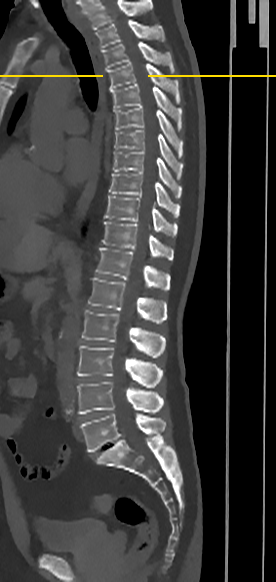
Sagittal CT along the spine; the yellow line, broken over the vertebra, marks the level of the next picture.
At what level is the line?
Level: T4.
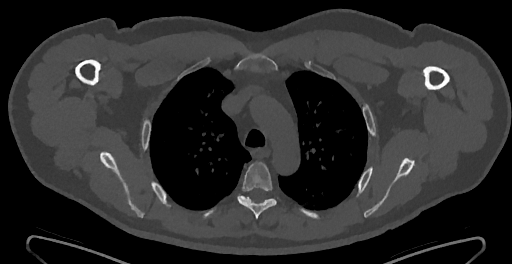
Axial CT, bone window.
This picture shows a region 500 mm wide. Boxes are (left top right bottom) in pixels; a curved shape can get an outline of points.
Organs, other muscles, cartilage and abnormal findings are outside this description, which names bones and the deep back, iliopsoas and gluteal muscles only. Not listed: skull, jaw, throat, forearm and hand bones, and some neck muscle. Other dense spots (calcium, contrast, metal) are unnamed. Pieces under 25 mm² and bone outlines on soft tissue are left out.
| Structure | Location |
|---|---|
| T4 | (241 162 272 190) and (238 199 275 218) |
| left rib 2 | (304 60 334 79) |
| left rib 3 | (363 103 374 134) |
| left rib 4 | (357 166 373 196) |
| left rib 5 | (297 209 319 218) |
| right rib 2 | (178 57 210 79) |
| right rib 3 | (141 119 150 150) |
| right rib 4 | (151 182 170 205) |
| right rib 5 | (203 209 213 216) |
| sternum | (237 53 277 69) |
| left humerus | (424 65 449 89) |
| right humerus | (75 58 100 84) |
| left scapula | outline 405,157 413,161 409,175 398,179 390,188 381,206 374,213 365,216 365,211 375,207 384,198 |
| right scapula | outline 103,151 111,154 125,182 131,201 142,216 136,215 130,207 120,179 101,163 100,154 |
| left paraspinal muscles | (261 208 296 230) |
| right paraspinal muscles | (218 206 253 228) |